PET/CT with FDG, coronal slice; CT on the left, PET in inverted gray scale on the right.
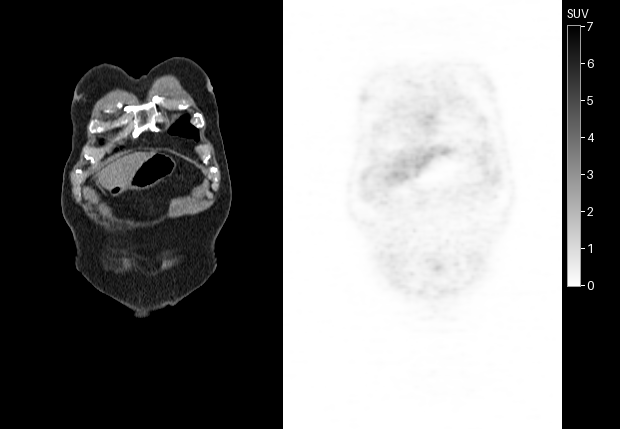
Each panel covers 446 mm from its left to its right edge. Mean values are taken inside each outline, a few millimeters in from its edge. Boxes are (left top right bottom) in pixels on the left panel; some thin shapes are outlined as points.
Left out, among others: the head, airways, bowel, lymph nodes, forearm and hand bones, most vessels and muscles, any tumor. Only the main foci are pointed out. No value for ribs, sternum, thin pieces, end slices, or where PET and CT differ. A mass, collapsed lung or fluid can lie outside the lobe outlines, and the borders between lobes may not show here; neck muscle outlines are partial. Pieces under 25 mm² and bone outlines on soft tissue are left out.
The plane lies in the front part of the trunk.
[{"structure": "liver", "location": "(96 152 154 190)", "uptake": "SUVmean about 1.5"}, {"structure": "left upper lobe", "location": "(169 116 197 140)"}, {"structure": "stomach", "location": "(109 154 175 196)", "uptake": "SUVmean about 0.2"}, {"structure": "sternum", "location": "(132 99 155 134)"}, {"structure": "left rib", "location": "(195 112 202 126)"}]